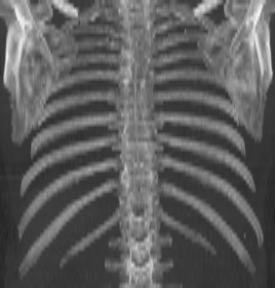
Thick-slab coronal CT projection of the posterior ribs.
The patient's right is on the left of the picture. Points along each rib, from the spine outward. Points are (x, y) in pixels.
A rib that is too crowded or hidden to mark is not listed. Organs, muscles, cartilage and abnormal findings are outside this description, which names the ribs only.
Right 1st rib: (106, 7)
Left 1st rib: (163, 5)
Right 2nd rib: (107, 18) (66, 26)
Left 2nd rib: (164, 14) (207, 19)
Right 3rd rib: (108, 31) (68, 35)
Left 3rd rib: (166, 26)
Right 4th rib: (110, 45) (89, 45)
Left 4th rib: (168, 43) (188, 37)
Right 5th rib: (109, 59) (88, 58)
Left 5th rib: (167, 59) (188, 53)
Right 6th rib: (107, 74) (86, 76) (65, 82)
Left 6th rib: (165, 75) (186, 73) (207, 76)
Right 7th rib: (106, 95) (85, 99) (64, 103)
Left 7th rib: (164, 95) (185, 95) (206, 97)
Right 8th rib: (106, 118) (85, 122) (65, 127)
Left 8th rib: (164, 117) (185, 118) (206, 125)
Right 9th rib: (107, 139) (87, 147) (67, 152)
Left 9th rib: (166, 138) (187, 143) (208, 152)
Right 10th rib: (109, 163) (88, 171) (68, 180)
Left 10th rib: (167, 160) (188, 168) (209, 179)
Right 11th rib: (109, 185) (89, 197) (68, 212)
Left 11th rib: (168, 189) (189, 199) (210, 214)
Right 12th rib: (110, 222) (90, 239) (69, 253)
Left 12th rib: (167, 220) (190, 233) (211, 248)